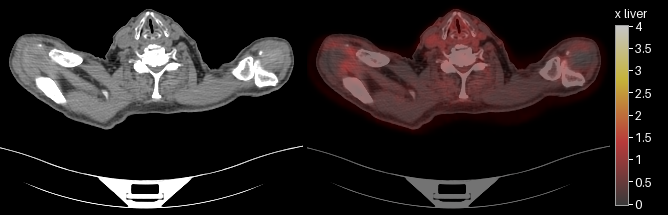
PET/CT with FDG, axial view; CT on the left, PET fused with CT on the right.
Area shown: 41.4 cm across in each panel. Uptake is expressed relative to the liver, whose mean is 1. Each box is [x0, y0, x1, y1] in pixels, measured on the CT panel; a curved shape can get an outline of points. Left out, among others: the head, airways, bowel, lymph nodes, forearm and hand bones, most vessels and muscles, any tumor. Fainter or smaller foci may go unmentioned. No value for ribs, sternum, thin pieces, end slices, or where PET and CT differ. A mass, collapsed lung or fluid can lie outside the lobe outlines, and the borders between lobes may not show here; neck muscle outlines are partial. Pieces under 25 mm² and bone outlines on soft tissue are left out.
Level of the lower cervical spine.
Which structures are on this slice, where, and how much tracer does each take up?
[{"structure": "left deep back muscles (part)", "location": "[161, 75, 180, 95]", "uptake": "mean uptake 0.5 times the liver's"}, {"structure": "right deep back muscles (part)", "location": "[127, 76, 149, 95]", "uptake": "mean uptake 0.6 times the liver's"}, {"structure": "left clavicle", "location": "[232, 57, 253, 79]", "uptake": "mean uptake 0.4 times the liver's"}, {"structure": "right clavicle", "location": "[50, 49, 82, 67]", "uptake": "mean uptake 0.3 times the liver's"}, {"structure": "left scapula", "location": "[253, 51, 276, 87]", "uptake": "mean uptake 0.5 times the liver's"}, {"structure": "right scapula", "location": "[35, 75, 65, 103]", "uptake": "mean uptake 0.4 times the liver's"}, {"structure": "cervical vertebrae (parts of two levels)", "location": "[137, 48, 175, 65] and [130, 59, 136, 62] and [135, 62, 148, 70] and outline 171,63 180,65 173,69 165,68 162,71 157,81 157,91 160,97 152,97 155,88 155,78 150,71 153,74 158,74 166,65 and [136, 69, 147, 72]", "uptake": "mean uptake 0.5 times the liver's"}]